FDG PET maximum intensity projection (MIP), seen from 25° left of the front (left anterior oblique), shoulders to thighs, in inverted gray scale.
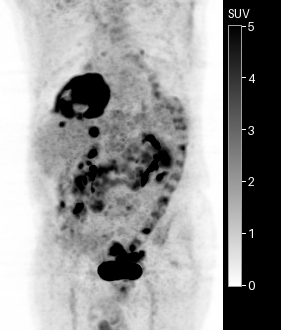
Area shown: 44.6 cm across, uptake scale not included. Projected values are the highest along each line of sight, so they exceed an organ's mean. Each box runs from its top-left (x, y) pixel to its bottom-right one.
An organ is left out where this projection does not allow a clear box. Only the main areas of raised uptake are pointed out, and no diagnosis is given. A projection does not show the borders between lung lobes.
From top to bottom:
Liver: (34, 111) to (127, 180); projected value about SUV 2.1
Left kidney: (132, 127) to (178, 192); peak over SUV 5, where the scale ends
Right kidney: (69, 139) to (104, 195); peak over SUV 5, where the scale ends
Urinary bladder: (95, 247) to (145, 282); peak over SUV 5, where the scale ends
Increased uptake in the chest, right of the midline covers (50, 72) to (111, 119) (peak over SUV 5, where the scale ends). A focus of increased uptake lies in the lower chest or upper abdomen, near the midline, at (88, 125) to (99, 138); peak over SUV 5, where the scale ends. A focus of increased uptake lies in the chest, left of the midline, at (151, 82) to (161, 99); peak SUV 3.8 in this picture. There is a focus of increased uptake in the chest, left of the midline (peak SUV 3.5 in this picture), at (159, 98) to (184, 113). There is a focus of increased uptake in the chest, left of the midline (peak SUV 2.9 in this picture), at (154, 106) to (161, 113).
Further areas of uptake project over the abdomen or pelvis at (109, 241) to (141, 263), (95, 160) to (118, 185), (71, 169) to (91, 195), (150, 146) to (172, 168), (71, 202) to (86, 218) and (131, 169) to (143, 189); highest among them: peak over SUV 5, where the scale ends.